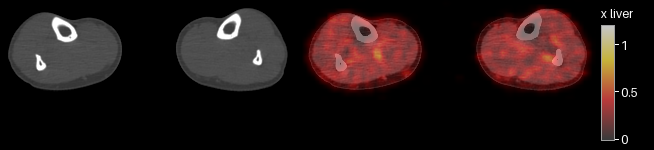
FDG PET/CT, axial slice (bone window); CT on the left, PET fused with CT on the right.
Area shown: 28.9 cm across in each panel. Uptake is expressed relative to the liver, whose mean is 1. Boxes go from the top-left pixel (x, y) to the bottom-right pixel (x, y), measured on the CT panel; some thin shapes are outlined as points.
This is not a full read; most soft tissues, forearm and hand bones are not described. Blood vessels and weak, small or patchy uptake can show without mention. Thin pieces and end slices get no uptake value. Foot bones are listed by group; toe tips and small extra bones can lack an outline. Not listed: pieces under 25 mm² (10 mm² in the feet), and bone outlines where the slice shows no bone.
Lower legs.
[{"structure": "left fibula", "location": "(252, 49) to (262, 65)"}, {"structure": "right fibula", "location": "(35, 54) to (46, 71)"}, {"structure": "left tibia", "location": "(216, 13) to (241, 40)", "uptake": "mean uptake 0.1 times the liver's"}, {"structure": "right tibia", "location": "(51, 16) to (77, 43)", "uptake": "mean uptake 0.1 times the liver's"}]